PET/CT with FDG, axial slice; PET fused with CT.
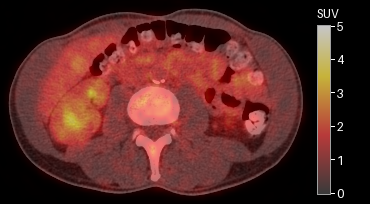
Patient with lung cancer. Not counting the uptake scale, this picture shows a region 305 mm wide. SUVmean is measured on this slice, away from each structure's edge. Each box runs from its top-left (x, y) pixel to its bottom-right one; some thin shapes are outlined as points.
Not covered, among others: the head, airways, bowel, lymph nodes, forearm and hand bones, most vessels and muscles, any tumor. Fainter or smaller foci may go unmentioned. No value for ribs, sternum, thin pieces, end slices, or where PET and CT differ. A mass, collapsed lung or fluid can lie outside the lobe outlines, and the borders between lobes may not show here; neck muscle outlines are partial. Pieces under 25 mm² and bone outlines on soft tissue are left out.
Abdominal level.
The right kidney is at (50, 86) to (103, 140), SUVmean 2.5. Liver, outline (116, 27) (124, 27) (123, 33) (92, 58) (83, 76) (61, 95) (49, 113) (42, 113) (35, 86) (35, 66) (41, 57), SUVmean 1.7. Aorta, (150, 64) to (168, 80), SUVmean 1.5. The inferior vena cava is at (129, 70) to (146, 83). The left deep back muscles are at (162, 141) to (226, 185), SUVmean 0.8. Right deep back muscles, (84, 146) to (146, 185), SUVmean 0.8. The left psoas is at (181, 89) to (208, 133), SUVmean 0.9. Right psoas (102, 87) to (126, 134): SUVmean 1.0. Vertebrae (parts of two levels) (127, 88) to (178, 125) and (171, 129) to (176, 136) and (133, 131) to (138, 138) and outline (139, 136) (151, 142) (165, 136) (170, 137) (169, 144) (163, 145) (159, 151) (159, 178) (155, 181) (151, 179) (150, 157) (141, 145) (136, 144): SUVmean 2.0.